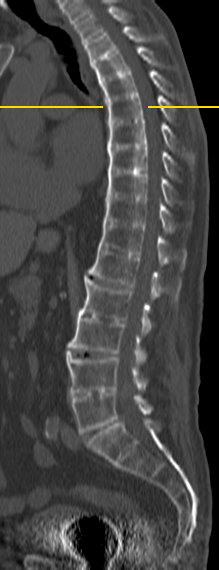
The yellow line on this side view shows where the following axial slice lies.
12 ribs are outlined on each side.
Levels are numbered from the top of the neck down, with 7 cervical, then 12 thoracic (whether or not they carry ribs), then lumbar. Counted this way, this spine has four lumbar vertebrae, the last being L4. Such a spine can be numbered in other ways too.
The line crosses the T6 vertebral body.
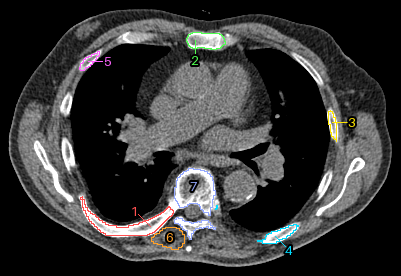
CT, axial slice, soft-tissue window.
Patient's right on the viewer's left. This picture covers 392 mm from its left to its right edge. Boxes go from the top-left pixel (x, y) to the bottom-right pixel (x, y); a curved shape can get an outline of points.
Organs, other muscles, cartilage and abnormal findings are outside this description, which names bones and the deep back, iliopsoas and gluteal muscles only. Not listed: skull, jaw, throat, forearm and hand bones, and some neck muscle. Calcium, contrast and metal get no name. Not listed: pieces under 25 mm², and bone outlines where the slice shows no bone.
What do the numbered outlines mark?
1: right 7th rib
2: sternum
3: left 4th rib
4: left 6th rib
5: right 4th rib
6: right deep back muscles
7: T6 vertebra
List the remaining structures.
Left 3rd rib: (294, 54) to (322, 84)
Left 5th rib: (316, 171) to (330, 201)
Right 3rd rib: (119, 33) to (132, 42)
Right 5th rib: (60, 94) to (72, 115)
Right 6th rib: (62, 139) to (73, 170)
Left scapula: outline (355, 158) (362, 159) (363, 166) (347, 177) (340, 197) (317, 214) (321, 207) (330, 203) (340, 193) (348, 169)
Right scapula: outline (37, 141) (56, 171) (59, 185) (72, 197) (72, 200) (68, 200) (56, 189) (51, 173) (44, 167) (34, 149)
Left deep back muscles: (196, 231) to (233, 250)